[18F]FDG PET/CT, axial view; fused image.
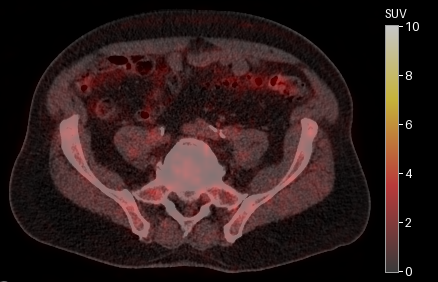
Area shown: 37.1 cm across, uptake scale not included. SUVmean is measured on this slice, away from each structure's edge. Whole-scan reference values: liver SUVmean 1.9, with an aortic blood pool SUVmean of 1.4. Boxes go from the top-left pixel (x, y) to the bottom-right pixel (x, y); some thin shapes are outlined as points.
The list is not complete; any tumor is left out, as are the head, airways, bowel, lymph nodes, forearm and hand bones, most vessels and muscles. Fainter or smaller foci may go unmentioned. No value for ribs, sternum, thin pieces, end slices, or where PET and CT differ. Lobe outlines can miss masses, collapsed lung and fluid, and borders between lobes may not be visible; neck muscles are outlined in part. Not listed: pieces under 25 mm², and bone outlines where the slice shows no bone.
The slice passes through the pelvis.
Anatomy and uptake:
- Left iliac artery: (198, 121) to (237, 138)
- Right iliac artery: (152, 125) to (163, 133)
- Left iliac vein: (183, 124) to (217, 141)
- Right iliac vein: (152, 134) to (168, 144)
- Left paraspinal muscles: (192, 218) to (220, 247); mean SUV 0.9
- Right paraspinal muscles: (152, 216) to (180, 246); mean SUV 1.0
- Left gluteus medius: outline (321, 142) (330, 151) (333, 167) (328, 192) (297, 214) (259, 229) (249, 229) (250, 218) (261, 207) (299, 181) (309, 170); mean SUV 1.0
- Right gluteus medius: outline (53, 154) (62, 158) (90, 187) (119, 205) (125, 221) (118, 223) (64, 195) (50, 175); mean SUV 0.9
- Left iliacus muscle: outline (292, 121) (299, 125) (300, 141) (290, 169) (274, 183) (259, 190) (252, 189) (252, 179) (283, 152) (284, 136); mean SUV 0.7
- Left psoas muscle: (230, 130) to (266, 166); mean SUV 0.9
- Right psoas muscle: (115, 127) to (151, 163); mean SUV 1.2
- Right iliacus muscle: outline (84, 134) (88, 136) (92, 157) (103, 167) (119, 174) (122, 178) (120, 186) (107, 183) (90, 166) (81, 143); mean SUV 0.9
- Left iliac bone: outline (303, 118) (311, 119) (317, 125) (308, 161) (293, 180) (254, 208) (239, 237) (229, 243) (224, 237) (224, 225) (234, 217) (244, 199) (274, 187) (291, 169) (301, 143); mean SUV 1.6
- Right iliac bone: outline (72, 114) (79, 116) (77, 133) (89, 169) (107, 187) (126, 190) (133, 196) (140, 215) (149, 224) (146, 237) (135, 234) (126, 211) (117, 201) (70, 163) (61, 144) (60, 124); mean SUV 1.7
- Sacrum: (132, 167) to (245, 232); mean SUV 1.5
- Vertebra: (158, 139) to (220, 169); mean SUV 1.0